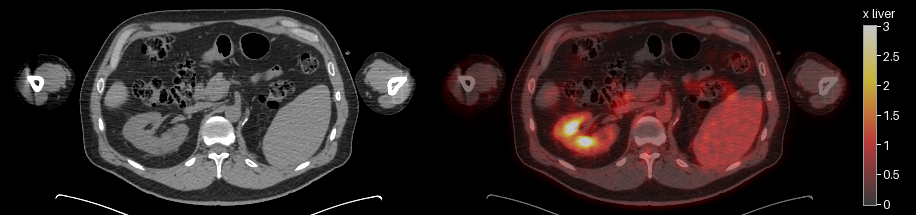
PET/CT with FDG, transverse slice; CT on the left, PET fused with CT on the right.
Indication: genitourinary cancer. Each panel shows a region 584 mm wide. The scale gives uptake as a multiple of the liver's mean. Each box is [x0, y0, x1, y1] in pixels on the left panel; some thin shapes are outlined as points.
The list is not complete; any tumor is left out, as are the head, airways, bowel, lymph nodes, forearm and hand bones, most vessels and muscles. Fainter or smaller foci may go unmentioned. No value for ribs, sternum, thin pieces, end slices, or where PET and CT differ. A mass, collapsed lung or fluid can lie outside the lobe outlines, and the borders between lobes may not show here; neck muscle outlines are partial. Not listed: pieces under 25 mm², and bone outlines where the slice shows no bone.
Abdomen.
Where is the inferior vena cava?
At [195, 102, 211, 109].
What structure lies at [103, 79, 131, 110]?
Liver.
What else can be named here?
Right humerus: [28, 75, 43, 91]; mean uptake 0.2 times the liver's
Spleen: [261, 85, 329, 167]; mean uptake 0.8 times the liver's
Left ribs: [328, 62, 334, 75] and [336, 92, 339, 99] and [330, 129, 335, 140] and [245, 159, 256, 166] and [295, 162, 308, 170]
Aorta: [224, 106, 241, 121]; mean uptake 0.8 times the liver's
Left deep back muscles: [223, 160, 275, 187]; mean uptake 0.2 times the liver's
Left humerus: [387, 76, 405, 94]; mean uptake 0.2 times the liver's
Stomach: [237, 32, 270, 61] and [201, 34, 234, 63]; mean uptake 0.0 times the liver's
Pancreas: [202, 73, 225, 99]; mean uptake 0.5 times the liver's
Right deep back muscles: [162, 161, 214, 187]; mean uptake 0.2 times the liver's
Right kidney: [123, 112, 188, 154]; mean uptake 1.8 times the liver's
Portal and splenic vein: [224, 84, 228, 88]
Vertebrae (parts of two levels): [210, 117, 224, 120] and [204, 132, 233, 144] and outline 212,153 217,155 227,153 227,156 222,159 220,164 220,176 218,176 217,173 217,164 215,160 208,156
Right ribs: [98, 78, 103, 92] and [99, 119, 102, 130] and [185, 157, 194, 165] and [128, 161, 144, 170]
On PET there is increased uptake at [133, 120, 148, 135] and [145, 136, 163, 147], in or next to the right kidney (highest among them: peak above 3 times the liver's mean, the top of the scale).